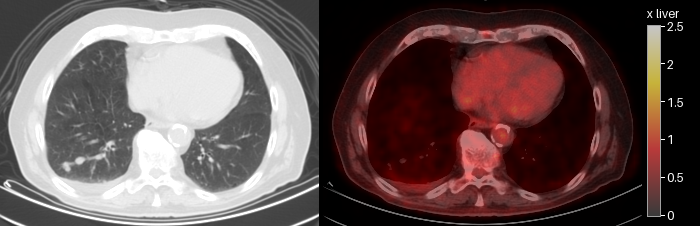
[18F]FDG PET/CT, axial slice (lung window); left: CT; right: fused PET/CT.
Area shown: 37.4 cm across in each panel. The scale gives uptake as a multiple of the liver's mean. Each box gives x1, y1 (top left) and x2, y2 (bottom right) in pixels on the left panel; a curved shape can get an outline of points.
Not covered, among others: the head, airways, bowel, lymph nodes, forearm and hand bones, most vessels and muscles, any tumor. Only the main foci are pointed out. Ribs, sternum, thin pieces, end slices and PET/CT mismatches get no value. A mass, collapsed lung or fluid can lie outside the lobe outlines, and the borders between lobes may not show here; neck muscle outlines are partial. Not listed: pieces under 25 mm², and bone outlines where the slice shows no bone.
Thoracic level.
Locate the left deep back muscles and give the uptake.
At x1=161 y1=189 x2=197 y2=205; mean uptake 0.3 times the liver's.
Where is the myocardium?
Outline 215,57 229,59 236,64 240,71 240,84 221,117 211,122 201,122 193,116 212,113 230,92 234,82 232,68 226,63 215,62 205,67 175,94 173,86 194,66.
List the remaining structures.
Inferior vena cava: x1=132 y1=100 x2=142 y2=109
Right lower lobe: x1=44 y1=79 x2=145 y2=181; mean uptake 0.3 times the liver's
Right ventricle: x1=151 y1=46 x2=215 y2=88; mean uptake 0.8 times the liver's
Left ribs: x1=243 y1=42 x2=261 y2=65 and x1=270 y1=88 x2=277 y2=111 and x1=267 y1=133 x2=275 y2=155 and x1=241 y1=173 x2=261 y2=191 and x1=194 y1=190 x2=215 y2=200
Right middle lobe: x1=55 y1=40 x2=127 y2=90; mean uptake 0.2 times the liver's
Aorta: x1=168 y1=124 x2=190 y2=145; mean uptake 0.8 times the liver's
Left ventricle: x1=176 y1=63 x2=233 y2=115; mean uptake 0.8 times the liver's
Left upper lobe: x1=223 y1=37 x2=271 y2=119; mean uptake 0.2 times the liver's
Left lower lobe: x1=181 y1=111 x2=270 y2=192; mean uptake 0.2 times the liver's
Vertebrae (parts of two levels): x1=128 y1=134 x2=181 y2=193 and x1=153 y1=194 x2=159 y2=205; mean uptake 0.8 times the liver's
Right atrium: x1=129 y1=63 x2=171 y2=108; mean uptake 0.8 times the liver's
Sternum: x1=149 y1=30 x2=176 y2=42
Right deep back muscles: x1=114 y1=188 x2=152 y2=204; mean uptake 0.4 times the liver's
Right ribs: x1=73 y1=40 x2=84 y2=52 and x1=43 y1=72 x2=54 y2=102 and x1=35 y1=121 x2=43 y2=150 and x1=49 y1=174 x2=76 y2=196 and x1=104 y1=182 x2=128 y2=197
Left atrium: x1=158 y1=97 x2=193 y2=119; mean uptake 0.7 times the liver's